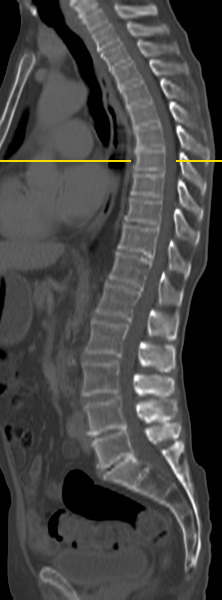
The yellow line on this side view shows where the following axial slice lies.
The line crosses the T8 vertebral body.
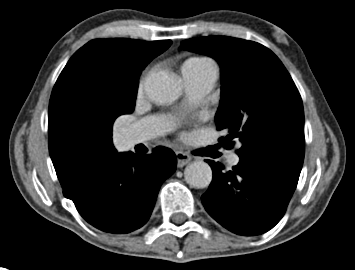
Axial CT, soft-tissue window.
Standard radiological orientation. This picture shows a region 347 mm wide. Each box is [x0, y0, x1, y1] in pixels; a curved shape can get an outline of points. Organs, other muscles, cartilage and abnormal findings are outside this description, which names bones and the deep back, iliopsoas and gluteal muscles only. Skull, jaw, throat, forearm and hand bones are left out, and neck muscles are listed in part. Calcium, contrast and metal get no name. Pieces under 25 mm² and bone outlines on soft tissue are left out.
T8 vertebra: outline 169,183 179,183 190,192 193,212 191,216 184,211 171,212 168,222 179,227 193,221 207,229 210,237 191,229 182,236 163,233 146,243 145,235 149,230 163,223 162,189. Left 4th rib: [247, 35, 268, 46]. The left 5th rib is at [291, 73, 305, 100]. Left 6th rib at [305, 123, 311, 143]. The left 7th rib is at [297, 167, 305, 189]. Left 8th rib at [251, 217, 287, 245]. Right 5th rib at [51, 61, 65, 83]. Right 6th rib at [41, 112, 47, 131]. Right 7th rib: [48, 158, 56, 180]. Right 8th rib: [63, 198, 94, 234]. Sternum at [149, 26, 187, 39]. Left scapula: [302, 167, 320, 203]. Right scapula: [33, 173, 50, 204]. Left deep back muscles at [185, 235, 227, 253]. Right deep back muscles at [148, 235, 176, 253].